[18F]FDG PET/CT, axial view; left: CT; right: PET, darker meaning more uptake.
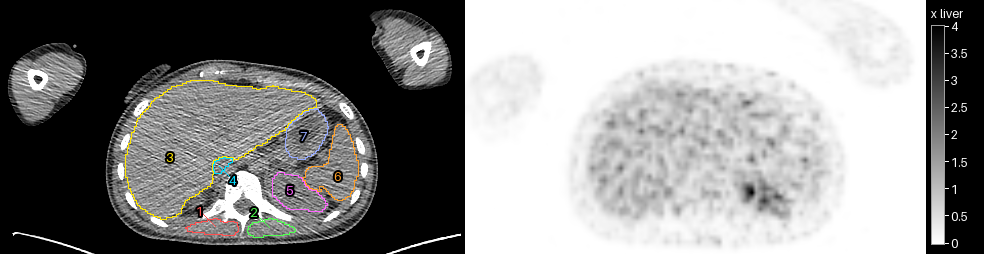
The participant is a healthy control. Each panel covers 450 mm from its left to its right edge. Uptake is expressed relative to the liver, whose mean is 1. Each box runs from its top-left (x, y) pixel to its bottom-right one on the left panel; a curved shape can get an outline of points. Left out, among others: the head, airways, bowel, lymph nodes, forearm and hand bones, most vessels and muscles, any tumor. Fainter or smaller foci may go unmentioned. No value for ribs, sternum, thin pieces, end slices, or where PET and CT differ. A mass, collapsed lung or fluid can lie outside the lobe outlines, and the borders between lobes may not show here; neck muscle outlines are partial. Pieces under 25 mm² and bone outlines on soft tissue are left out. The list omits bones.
The slice passes through the abdomen.
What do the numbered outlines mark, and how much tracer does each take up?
1: right deep back muscles, mean uptake 0.1 times the liver's
2: left deep back muscles, mean uptake 0.2 times the liver's
3: liver, here 1.0 times the whole liver's mean
4: inferior vena cava
5: left kidney, mean uptake 1.9 times the liver's
6: spleen, mean uptake 0.8 times the liver's
7: stomach, mean uptake 0.9 times the liver's; within 1 cm of its outline or inside it: peak uptake 2.3 times the liver's mean
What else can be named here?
Right adrenal gland: (213, 177) to (219, 186)
Pancreas: (280, 149) to (290, 160)
Aorta: (246, 155) to (267, 171); mean uptake 1.0 times the liver's
Increased uptake in or close to the left kidney lies at (279, 184) to (290, 200), (294, 193) to (304, 209) and (308, 193) to (316, 199); brightest of these: peak over 4 x liver, where the scale ends.